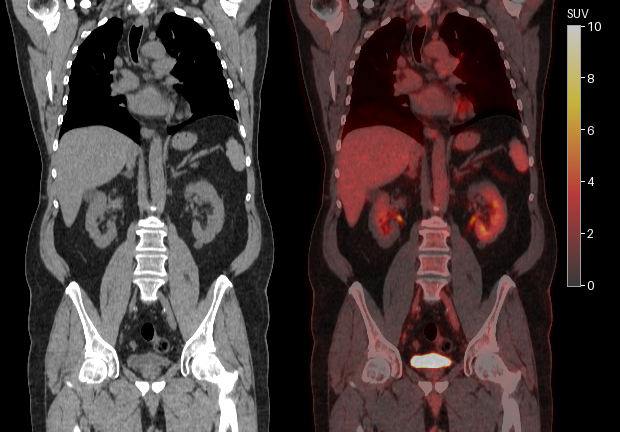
PET/CT with FDG, coronal view; left: CT; right: fused PET/CT.
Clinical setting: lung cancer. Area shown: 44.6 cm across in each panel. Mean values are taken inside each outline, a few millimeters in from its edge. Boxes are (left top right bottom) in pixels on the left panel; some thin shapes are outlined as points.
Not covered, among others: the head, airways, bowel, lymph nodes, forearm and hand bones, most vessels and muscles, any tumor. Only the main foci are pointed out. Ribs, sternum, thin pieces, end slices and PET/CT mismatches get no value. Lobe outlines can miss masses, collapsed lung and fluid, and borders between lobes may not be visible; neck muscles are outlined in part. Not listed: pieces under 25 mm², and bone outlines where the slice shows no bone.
The plane lies in the middle of the trunk.
[{"structure": "left adrenal", "location": "(170 168 184 179)"}, {"structure": "right adrenal", "location": "(120 171 131 179)"}, {"structure": "bladder", "location": "(127 352 169 368)", "uptake": "peak above the display maximum of SUV 10"}, {"structure": "left kidney", "location": "(184 182 224 244)", "uptake": "mean SUV 2.8"}, {"structure": "right kidney", "location": "(85 192 116 247)"}, {"structure": "liver", "location": "(56 126 135 226)", "uptake": "mean SUV 2.5"}, {"structure": "lower lobe of the left lung", "location": "outline 209,105 233,105 236,118 222,113 205,114 185,123 175,132 167,132 167,128 173,128 183,122 187,122 194,112", "uptake": "mean SUV 0.2"}, {"structure": "lower lobe of the right lung", "location": "(59 107 138 142)", "uptake": "mean SUV 1.1"}, {"structure": "middle lobe of the right lung", "location": "(65 89 124 114)", "uptake": "mean SUV 0.6"}, {"structure": "upper lobe of the left lung", "location": "(157 12 233 111)", "uptake": "mean SUV 0.6"}, {"structure": "upper lobe of the right lung", "location": "(69 17 121 97)", "uptake": "mean SUV 0.6"}, {"structure": "pancreas", "location": "(192 163 196 167)"}, {"structure": "spleen", "location": "(226 138 243 170)", "uptake": "mean SUV 2.6"}, {"structure": "stomach with its contents", "location": "(171 131 196 149)", "uptake": "mean SUV 1.9"}, {"structure": "left atrium", "location": "(131 86 169 114)", "uptake": "mean SUV 1.7"}, {"structure": "aorta", "location": "(148 136 164 202) and (141 42 164 58)", "uptake": "mean SUV 1.9"}, {"structure": "left iliac vein", "location": "outline 158,290 167,299 174,318 174,330 168,324 165,310 156,295", "uptake": "mean SUV 2.1"}, {"structure": "right iliac vein", "location": "(128 292 135 316)"}, {"structure": "IVC", "location": "(125 145 135 170)"}, {"structure": "portal or splenic vein", "location": "(188 150 207 162)"}, {"structure": "pulmonary artery", "location": "(117 73 138 90) and (153 59 173 72)", "uptake": "mean SUV 1.9"}, {"structure": "left gluteus medius", "location": "(223 289 246 363)", "uptake": "mean SUV 0.6"}, {"structure": "right gluteus medius", "location": "(45 297 70 380)", "uptake": "mean SUV 0.7"}, {"structure": "left gluteus minimus", "location": "(214 310 234 365)", "uptake": "mean SUV 0.7"}, {"structure": "right gluteus minimus", "location": "(66 308 82 365)", "uptake": "mean SUV 0.8"}, {"structure": "left iliopsoas muscle", "location": "(167 227 213 337) and (212 390 218 400)", "uptake": "mean SUV 0.6"}, {"structure": "right iliopsoas muscle", "location": "(83 229 133 344) and (83 390 91 407)", "uptake": "mean SUV 0.5"}, {"structure": "left iliac bone and acetabulum", "location": "outline 221,275 227,278 231,286 224,290 211,325 211,340 215,349 210,354 200,354 193,361 190,359 188,373 183,375 179,368 183,348 188,339 194,335 210,309 217,278", "uptake": "mean SUV 1.2"}, {"structure": "left pubis", "location": "(151 381 164 394)", "uptake": "mean SUV 1.2"}, {"structure": "right iliac bone and acetabulum", "location": "outline 71,282 76,283 83,309 99,337 114,350 120,371 116,377 109,377 107,367 99,361 85,358 85,336 81,318 76,306 65,291", "uptake": "mean SUV 1.2"}, {"structure": "right pubis", "location": "(136 381 147 394)", "uptake": "mean SUV 1.1"}, {"structure": "right clavicle", "location": "(81 0 89 8)"}, {"structure": "left femur", "location": "(191 353 236 431)", "uptake": "mean SUV 0.7"}, {"structure": "right femur", "location": "(79 359 106 384) and (73 425 80 431) and (68 383 70 386)", "uptake": "mean SUV 0.7"}, {"structure": "left humerus", "location": "(227 0 241 4)"}, {"structure": "right humerus", "location": "(27 0 58 22)", "uptake": "mean SUV 0.4"}, {"structure": "left scapula", "location": "(219 0 238 16)", "uptake": "mean SUV 0.9"}, {"structure": "right scapula", "location": "(43 10 59 34) and (46 72 51 97) and (67 0 73 8)", "uptake": "mean SUV 1.0"}, {"structure": "vertebrae (parts of six levels)", "location": "(132 0 149 4) and (136 5 147 11) and (139 217 162 226) and (136 231 164 251) and (134 255 166 275) and (134 278 163 300)", "uptake": "mean SUV 1.7"}, {"structure": "right ribs", "location": "(98 17 106 25) and (81 31 89 37) and (72 47 77 53) and (67 61 70 69) and (63 77 67 85) and (62 96 66 104) and (57 115 61 125) and (53 140 56 149) and (52 170 55 177) and (54 201 56 207)"}, {"structure": "left ribs", "location": "(175 9 185 15) and (194 17 202 23) and (208 30 213 36) and (215 42 219 50) and (221 61 225 69) and (227 80 232 88) and (234 100 238 111) and (240 126 244 137) and (246 157 249 165) and (246 194 249 200)"}]
On PET there is increased uptake at (195 226 206 235), (209 201 215 209) and (209 213 215 225), in or next to the left kidney (brightest of these: SUV up to 5.6 here). Increased uptake in or close to the right kidney lies at (98 213 100 219) and (114 215 118 221); highest among them: SUV up to 7.6 here.